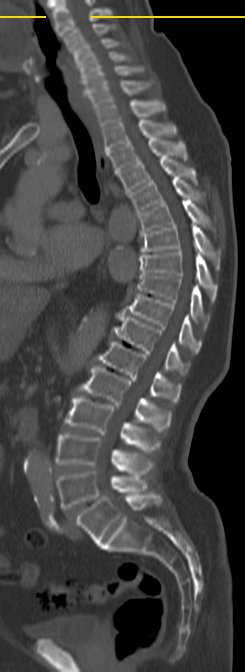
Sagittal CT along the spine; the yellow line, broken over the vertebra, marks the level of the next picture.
The line runs through the body of C2.
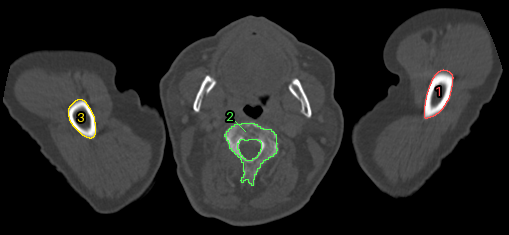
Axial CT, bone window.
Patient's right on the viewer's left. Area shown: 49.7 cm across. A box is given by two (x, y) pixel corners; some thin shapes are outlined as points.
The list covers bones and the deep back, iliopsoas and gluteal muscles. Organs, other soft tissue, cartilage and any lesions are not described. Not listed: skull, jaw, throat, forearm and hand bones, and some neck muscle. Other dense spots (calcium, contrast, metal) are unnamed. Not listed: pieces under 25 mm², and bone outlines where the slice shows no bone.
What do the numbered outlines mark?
1: left humerus
2: C2
3: right humerus